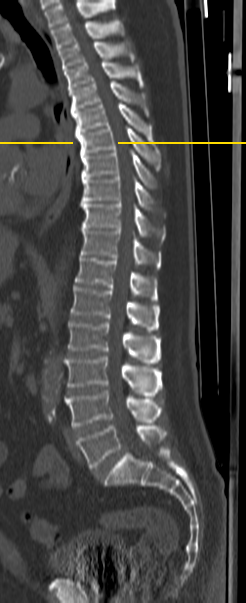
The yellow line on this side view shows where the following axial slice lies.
The line runs through the body of T7.
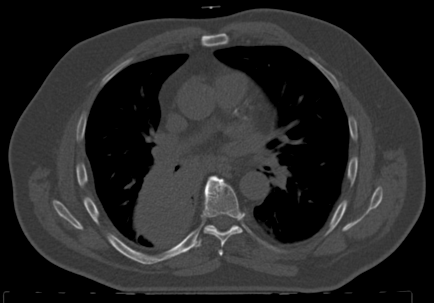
Axial CT, bone window.
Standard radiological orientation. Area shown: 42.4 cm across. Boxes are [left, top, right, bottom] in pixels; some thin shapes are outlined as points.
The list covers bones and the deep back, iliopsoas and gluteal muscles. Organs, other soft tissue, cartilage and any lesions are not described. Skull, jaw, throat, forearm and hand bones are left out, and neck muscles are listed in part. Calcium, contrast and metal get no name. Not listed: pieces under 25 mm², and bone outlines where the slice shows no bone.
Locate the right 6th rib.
At [77, 163, 87, 184].
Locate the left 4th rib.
At [308, 57, 338, 87].
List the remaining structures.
Right deep back muscles: [175, 239, 216, 267]
Sternum: [202, 33, 228, 46]
Left deep back muscles: [228, 237, 267, 261]
Left 6th rib: [348, 157, 356, 185]
Right 7th rib: [83, 197, 97, 222]
Left scapula: outline 378,187 382,189 382,198 377,206 355,224 344,230 343,228 347,224 364,214 370,204 373,193
Left 8th rib: [242, 215, 279, 251]
Right scapula: [53, 200, 82, 228]
Left 5th rib: [349, 115, 356, 139]
Right 4th rib: [103, 58, 131, 84]
Left 7th rib: [326, 200, 347, 233]
Right 5th rib: [77, 111, 85, 139]
T7 vertebra: [203, 177, 241, 218] and [205, 226, 241, 245]
Right 8th rib: outline 202,215 203,225 190,248 148,264 135,261 117,250 106,234 113,235 132,251 161,259 200,225